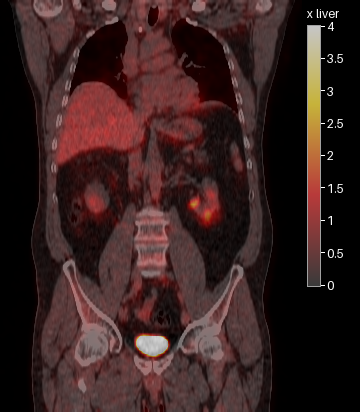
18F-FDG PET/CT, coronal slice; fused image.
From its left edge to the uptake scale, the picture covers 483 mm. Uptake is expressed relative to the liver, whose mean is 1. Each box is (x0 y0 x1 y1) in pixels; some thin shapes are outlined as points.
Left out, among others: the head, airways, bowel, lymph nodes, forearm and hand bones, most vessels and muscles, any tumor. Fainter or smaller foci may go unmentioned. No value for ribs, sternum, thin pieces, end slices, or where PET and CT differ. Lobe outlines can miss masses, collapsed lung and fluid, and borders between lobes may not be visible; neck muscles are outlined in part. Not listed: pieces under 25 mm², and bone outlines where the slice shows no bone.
The plane lies in the middle of the trunk.
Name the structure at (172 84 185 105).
Left ventricle.
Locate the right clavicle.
At (103 0 115 8).
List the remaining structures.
Right gluteus minimus: (64 284 77 339); about 0.3 x liver
Right ribs: (106 16 117 24) and (87 31 93 36) and (74 50 78 55) and (70 62 74 71) and (65 81 70 90) and (62 97 66 105) and (56 115 60 127) and (53 140 56 149) and (51 162 55 171) and (53 194 56 202)
Left pelvic bone: outline 233,265 240,265 243,268 243,274 232,290 229,305 221,321 218,333 206,333 196,352 183,352 182,349 176,349 182,334 192,324 192,321 199,321 200,318 204,318 207,312 210,312 218,300 221,299 227,289; about 0.3 x liver
Left adrenal: (177 169 180 174)
Left clavicle: (193 0 204 11)
Vertebrae (parts of three levels): (140 209 161 214) and (135 222 165 239) and (136 243 166 264); about 0.5 x liver
Right gluteus medius: (41 275 65 355); about 0.3 x liver
Right kidney: (84 181 109 211)
Right iliac vein: (131 268 139 283)
Right external iliac artery: (119 306 123 311)
Spleen: (230 144 242 171)
Left ribs: (186 19 196 24) and (209 31 215 36) and (224 44 228 52) and (229 62 233 68) and (232 78 237 86) and (236 94 241 102) and (238 109 243 124) and (244 137 248 149) and (247 159 251 168) and (249 190 253 199)
Right atrium: (133 87 148 108)
Left atrium: (141 75 176 105); about 0.6 x liver
Left femur: (199 337 223 361); about 0.2 x liver
Liver: (56 81 144 161); mean uptake on this slice 1.0 times the whole liver's mean
Lower lobe of the right lung: (70 81 79 93) and (115 87 126 96)
Upper lobe of the right lung: (78 22 126 68); about 0.2 x liver
IVC: (128 140 140 186) and (132 103 152 127); about 0.7 x liver
Right iliopsoas muscle: (78 209 134 317) and (85 371 92 389); about 0.3 x liver
Lower lobe of the left lung: outline 200,97 230,97 231,100 235,100 236,108 233,108 232,105 228,105 227,102 223,102 222,99 200,99
Left external iliac vein: (181 312 188 327)
Upper lobe of the left lung: (172 19 234 99); about 0.2 x liver
Aorta: (146 144 162 196) and (140 34 169 58); about 0.5 x liver
Right pubis: (134 356 150 374); about 0.5 x liver
Left pubis: (154 353 172 374); about 0.4 x liver
Right humerus: (34 0 62 18); about 0.4 x liver
Left iliac vein: (158 272 164 277)
Left iliac artery: (178 293 183 305) and (166 272 172 280)
Pulmonary artery: (141 56 172 71); about 0.6 x liver
Right external iliac vein: (119 312 126 320)
Right iliac artery: (123 281 139 302)
Heart muscle: (172 78 196 111); about 0.7 x liver
Pancreas: (194 150 207 161); about 0.3 x liver
Middle lobe of the right lung: (73 66 126 93); about 0.3 x liver
Left iliopsoas muscle: (170 212 229 320) and (209 368 221 389); about 0.3 x liver
Bladder: (135 334 166 352); peak above the display maximum of 4 x liver
Left lobe of the thyroid: (161 0 166 15)
Left gluteus minimus: (226 290 240 345); about 0.3 x liver
Left kidney: (190 178 218 217); about 0.9 x liver
Right femur: (74 331 107 367) and (78 378 85 392); about 0.2 x liver
Right lobe of the thyroid: (137 0 147 21); about 0.7 x liver
Stomach with its contents: (158 119 201 139); about 0.6 x liver
Left humerus: (257 0 270 11)
Portal or splenic vein: (183 144 194 152) and (186 156 190 161)
Right iliac bone and acetabulum: outline 69,259 74,262 75,277 82,292 85,293 85,296 93,306 96,306 110,321 113,321 117,328 122,343 119,352 110,352 109,343 102,339 101,336 81,330 83,321 75,302 71,284 67,275 64,274 63,265; about 0.5 x liver
Left gluteus medius: (238 278 257 345); about 0.3 x liver
Right scapula: (75 0 79 8)
On PET there is increased uptake at (191 203 196 205) and (207 212 208 217), in or next to the left kidney (brightest of these: up to 2.5 x liver).